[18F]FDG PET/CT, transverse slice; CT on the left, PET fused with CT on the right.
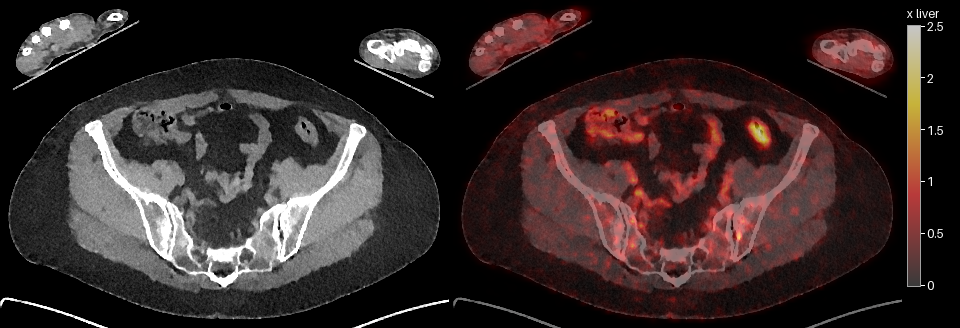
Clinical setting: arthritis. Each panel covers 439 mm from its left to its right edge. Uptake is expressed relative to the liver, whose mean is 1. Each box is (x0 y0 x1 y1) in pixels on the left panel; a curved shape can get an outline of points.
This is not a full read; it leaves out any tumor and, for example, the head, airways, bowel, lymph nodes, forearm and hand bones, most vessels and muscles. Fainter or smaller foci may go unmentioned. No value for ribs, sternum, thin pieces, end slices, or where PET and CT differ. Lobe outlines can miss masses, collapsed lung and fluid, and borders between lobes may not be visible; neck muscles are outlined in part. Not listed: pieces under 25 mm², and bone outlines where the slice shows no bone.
Pelvic level.
[{"structure": "right iliac artery", "location": "(173 162 178 171)"}, {"structure": "left iliac vein", "location": "(269 175 277 189)"}, {"structure": "right iliac vein", "location": "(176 172 185 185)"}, {"structure": "left deep back muscles", "location": "(241 275 255 285)"}, {"structure": "right deep back muscles", "location": "(192 275 215 286)"}, {"structure": "left gluteus maximus", "location": "outline 363,219 372,222 371,232 351,251 286,282 273,282 273,275 304,250 339,235", "uptake": "mean uptake 0.2 times the liver's"}, {"structure": "right gluteus maximus", "location": "outline 70,210 78,210 119,238 165,259 177,273 180,283 170,285 143,269 86,245 70,226", "uptake": "mean uptake 0.3 times the liver's"}, {"structure": "left gluteus medius", "location": "outline 370,144 379,152 379,191 374,200 307,242 307,227 316,210 353,174 361,153", "uptake": "mean uptake 0.2 times the liver's"}, {"structure": "right gluteus medius", "location": "(69 146 143 237)", "uptake": "mean uptake 0.2 times the liver's"}, {"structure": "right gluteus minimus", "location": "outline 86,139 92,142 101,166 121,192 104,185 96,177 84,141"}, {"structure": "left iliopsoas", "location": "(275 136 346 195)", "uptake": "mean uptake 0.2 times the liver's"}, {"structure": "right iliopsoas", "location": "(112 149 178 194)", "uptake": "mean uptake 0.2 times the liver's"}, {"structure": "left ilium", "location": "outline 352,124 365,127 366,132 355,147 345,174 315,202 297,251 281,262 278,258 279,243 283,240 283,232 278,232 281,206 290,198 308,195 329,180 343,161", "uptake": "mean uptake 0.5 times the liver's"}, {"structure": "right ilium", "location": "outline 96,119 101,122 101,132 118,172 133,186 162,196 168,202 168,257 159,255 152,248 135,199 104,168 101,152 86,131 87,124", "uptake": "mean uptake 0.4 times the liver's"}, {"structure": "sacrum", "location": "(169 204 282 286)", "uptake": "mean uptake 0.5 times the liver's"}]
There is increased uptake outside the named organs at (302 128 312 140) (peak uptake 2.3 times the liver's mean).